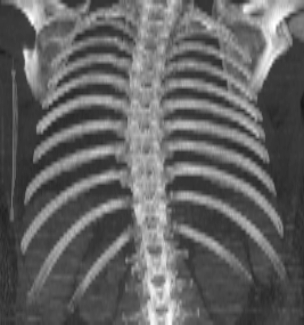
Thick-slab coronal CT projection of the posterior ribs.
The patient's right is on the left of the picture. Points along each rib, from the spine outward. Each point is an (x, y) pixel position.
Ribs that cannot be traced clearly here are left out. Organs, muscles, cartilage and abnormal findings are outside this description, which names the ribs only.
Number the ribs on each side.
Right 1st rib: (131, 9)
Left 1st rib: (188, 10)
Right 2nd rib: (128, 18) (87, 18)
Left 2nd rib: (185, 23)
Right 3rd rib: (126, 28) (106, 22) (83, 30)
Left 3rd rib: (183, 33)
Right 4th rib: (123, 46) (104, 40) (82, 44)
Left 4th rib: (181, 47) (202, 48) (220, 54)
Right 5th rib: (119, 63) (100, 57) (78, 64)
Left 5th rib: (178, 65) (198, 65) (218, 72)
Right 6th rib: (117, 80) (97, 76) (75, 82)
Left 6th rib: (175, 81) (196, 85) (216, 91)
Right 7th rib: (115, 102) (95, 101) (74, 104)
Left 7th rib: (174, 103) (195, 103) (215, 110)
Right 8th rib: (114, 124) (94, 126) (73, 132)
Left 8th rib: (173, 124) (194, 124) (214, 130)
Right 9th rib: (115, 149) (94, 152) (74, 160)
Left 9th rib: (173, 143) (194, 145) (215, 151)
Right 10th rib: (117, 174) (97, 179) (77, 189)
Left 10th rib: (175, 168) (196, 168) (218, 177)
Right 11th rib: (120, 201) (100, 210) (81, 223)
Left 11th rib: (178, 195) (199, 197) (221, 206)
Right 12th rib: (124, 237) (105, 257) (87, 280)
Left 12th rib: (181, 228) (203, 239) (226, 255)